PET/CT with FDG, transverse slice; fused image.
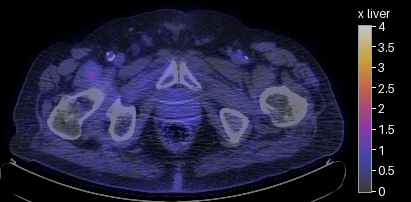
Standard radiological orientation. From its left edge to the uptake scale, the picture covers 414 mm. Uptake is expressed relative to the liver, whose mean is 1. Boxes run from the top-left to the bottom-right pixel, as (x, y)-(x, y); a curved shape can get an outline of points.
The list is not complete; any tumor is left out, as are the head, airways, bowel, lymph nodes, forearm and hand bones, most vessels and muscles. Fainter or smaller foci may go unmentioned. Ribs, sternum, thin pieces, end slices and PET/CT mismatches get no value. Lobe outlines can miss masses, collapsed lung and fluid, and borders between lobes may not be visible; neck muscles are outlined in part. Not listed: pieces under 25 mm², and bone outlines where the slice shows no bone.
The slice passes through the pelvis.
Anatomy and uptake:
- Right femoral artery: (106, 52)-(114, 60)
- Right femoral vein: (115, 54)-(123, 62)
- Left gluteus maximus: (196, 133)-(306, 175); about 0.4 x liver
- Right gluteus maximus: (44, 140)-(160, 178); about 0.5 x liver
- Left iliopsoas muscle: (253, 66)-(273, 85); about 0.3 x liver
- Right iliopsoas muscle: (75, 61)-(102, 82); about 0.8 x liver
- Left ischium: (220, 108)-(248, 143); about 0.3 x liver
- Left body of the pubic bone: (179, 62)-(200, 90); about 0.5 x liver
- Right ischium: (108, 105)-(135, 141); about 0.3 x liver
- Right pubis: (156, 61)-(177, 88); about 0.5 x liver
- Left femur: (259, 85)-(308, 127); about 0.2 x liver
- Right femur: (47, 85)-(105, 139); about 0.2 x liver